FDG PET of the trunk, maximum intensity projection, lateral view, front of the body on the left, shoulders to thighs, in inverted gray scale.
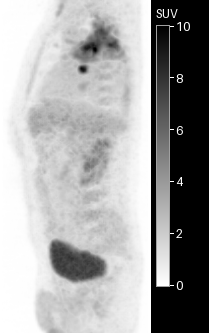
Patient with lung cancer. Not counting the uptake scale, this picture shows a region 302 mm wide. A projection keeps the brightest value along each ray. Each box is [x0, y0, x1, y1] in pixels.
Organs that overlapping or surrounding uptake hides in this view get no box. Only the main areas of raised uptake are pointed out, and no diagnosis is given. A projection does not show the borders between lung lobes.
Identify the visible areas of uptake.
Liver [19, 96, 125, 158]: projected value about SUV 2.7. Urinary bladder, [46, 239, 107, 285], peak SUV 8.1 in this picture. Kidney region [69, 135, 113, 195]: peak SUV 5.6 in this picture.
Increased uptake at the level of the chest covers [65, 12, 125, 75] (peak above SUV 10, the top of the scale). There is a focus of increased uptake at the level of the chest (peak SUV 3.6 in this picture), at [77, 82, 89, 90]. A focus of increased uptake lies at the level of the lower neck, at [56, 2, 64, 15]; peak SUV 3.3 in this picture. Focal uptake at the level of the chest, at [122, 86, 129, 98]: peak SUV 3.1 in this picture.